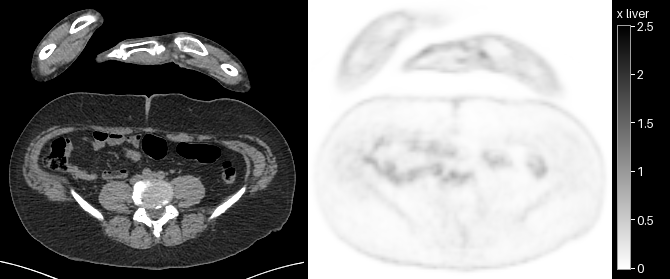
PET/CT with FDG, axial slice; CT on the left, PET in inverted gray scale on the right.
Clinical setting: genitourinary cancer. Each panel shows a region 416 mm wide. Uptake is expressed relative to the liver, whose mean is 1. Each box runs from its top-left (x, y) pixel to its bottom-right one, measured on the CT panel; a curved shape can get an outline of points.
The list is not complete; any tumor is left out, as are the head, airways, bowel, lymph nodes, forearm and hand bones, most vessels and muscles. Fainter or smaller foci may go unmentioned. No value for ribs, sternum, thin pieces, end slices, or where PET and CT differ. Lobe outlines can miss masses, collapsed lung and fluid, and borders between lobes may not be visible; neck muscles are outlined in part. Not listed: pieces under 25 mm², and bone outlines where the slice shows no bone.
Level of the iliac crests.
| Structure | Location | Uptake |
|---|---|---|
| left common iliac artery | (157, 171) to (165, 178) | - |
| right common iliac artery | (143, 168) to (150, 175) | - |
| left common iliac vein | (145, 173) to (156, 178) | - |
| right common iliac vein | (132, 176) to (141, 181) | - |
| left deep back muscles | (164, 216) to (205, 244) | mean uptake 0.1 times the liver's |
| right deep back muscles | (106, 219) to (152, 247) | mean uptake 0.1 times the liver's |
| left psoas | (173, 176) to (203, 203) | mean uptake 0.1 times the liver's |
| right psoas | (100, 181) to (131, 210) | mean uptake 0.1 times the liver's |
| left ilium | outline (242, 188) (245, 189) (236, 201) (220, 214) (211, 217) (218, 206) (231, 199) | - |
| right ilium | outline (71, 190) (96, 210) (102, 218) (94, 216) (83, 209) (71, 193) | - |
| vertebrae (parts of two levels) | (133, 184) to (144, 202) and (166, 205) to (178, 215) and (134, 208) to (144, 218) and outline (166, 213) (173, 216) (168, 218) (166, 222) (160, 226) (160, 231) (158, 236) (156, 236) (154, 233) (153, 222) (158, 221) and (137, 215) to (150, 225) | - |